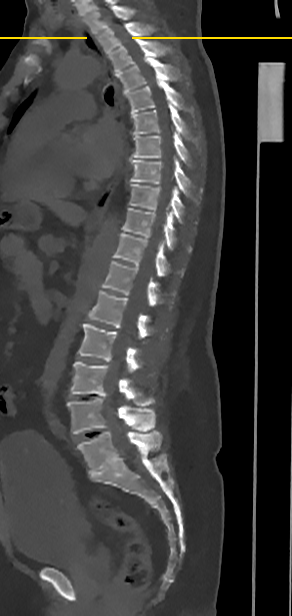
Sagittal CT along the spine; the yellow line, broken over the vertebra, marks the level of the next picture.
The line runs through the body of T2.
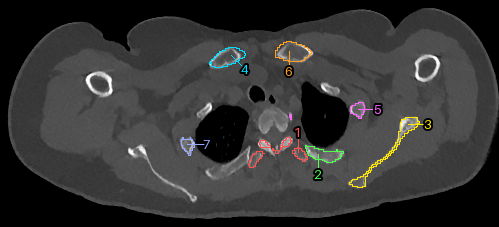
Transverse CT slice, bone window.
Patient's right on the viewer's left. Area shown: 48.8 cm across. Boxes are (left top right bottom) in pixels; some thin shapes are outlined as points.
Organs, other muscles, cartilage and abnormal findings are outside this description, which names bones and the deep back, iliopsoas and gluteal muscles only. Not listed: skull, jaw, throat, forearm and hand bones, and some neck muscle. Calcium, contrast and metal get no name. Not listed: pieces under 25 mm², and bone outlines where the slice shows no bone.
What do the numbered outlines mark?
1: T3 vertebra
2: left 3rd rib
3: left scapula
4: right clavicle
5: left 2nd rib
6: left clavicle
7: right 2nd rib
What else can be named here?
T2 vertebra: (259 110 288 135)
Left 1st rib: (321 83 338 94)
Right 1st rib: (196 103 210 119)
Right 3rd rib: outline 249,147 246,163 241,167 223,178 211,178 207,175 207,169 226,165
Left humerus: (415 53 440 81)
Right humerus: (83 70 112 96)
Right scapula: outline 137,145 142,145 153,170 159,176 176,187 184,188 193,194 195,199 191,201 184,193 160,181 144,159 130,156 128,148
Left deep back muscles: (282 152 304 178)
Right deep back muscles: (248 156 275 182)